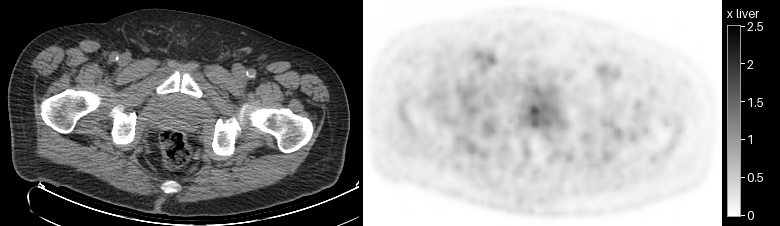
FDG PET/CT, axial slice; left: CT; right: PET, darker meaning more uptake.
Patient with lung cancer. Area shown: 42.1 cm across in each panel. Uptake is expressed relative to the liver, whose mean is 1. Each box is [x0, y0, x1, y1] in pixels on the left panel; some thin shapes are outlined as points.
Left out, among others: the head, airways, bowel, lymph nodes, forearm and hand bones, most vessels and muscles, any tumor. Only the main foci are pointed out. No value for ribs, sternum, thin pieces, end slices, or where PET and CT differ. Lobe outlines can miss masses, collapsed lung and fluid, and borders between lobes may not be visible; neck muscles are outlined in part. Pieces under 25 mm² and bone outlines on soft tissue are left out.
The slice passes through the pelvis.
| Structure | Location | Uptake |
|---|---|---|
| left femoral artery | [246, 68, 255, 77] | - |
| right femoral artery | [110, 53, 118, 60] | - |
| left femoral vein | [233, 65, 245, 78] | - |
| right femoral vein | [120, 54, 128, 63] | - |
| left gluteus maximus | [184, 156, 298, 200] | mean uptake 0.3 times the liver's |
| right gluteus maximus | [39, 132, 150, 193] | mean uptake 0.4 times the liver's |
| left iliopsoas | [257, 82, 282, 103] | mean uptake 0.2 times the liver's |
| right iliopsoas | [78, 64, 102, 85] | mean uptake 0.4 times the liver's |
| left ischium | [213, 119, 239, 155] | mean uptake 0.5 times the liver's |
| left pubic bone | [181, 74, 201, 97] | mean uptake 0.8 times the liver's |
| right ischium | [112, 111, 135, 144] | mean uptake 0.8 times the liver's |
| right pubic bone | [157, 72, 179, 93] | mean uptake 0.8 times the liver's |
| coccyx or lowest sacrum | [162, 181, 179, 192] | - |
| left femur | [237, 104, 312, 152] | mean uptake 0.3 times the liver's |
| right femur | [41, 90, 101, 133] | mean uptake 0.4 times the liver's |